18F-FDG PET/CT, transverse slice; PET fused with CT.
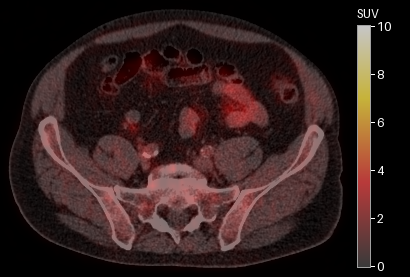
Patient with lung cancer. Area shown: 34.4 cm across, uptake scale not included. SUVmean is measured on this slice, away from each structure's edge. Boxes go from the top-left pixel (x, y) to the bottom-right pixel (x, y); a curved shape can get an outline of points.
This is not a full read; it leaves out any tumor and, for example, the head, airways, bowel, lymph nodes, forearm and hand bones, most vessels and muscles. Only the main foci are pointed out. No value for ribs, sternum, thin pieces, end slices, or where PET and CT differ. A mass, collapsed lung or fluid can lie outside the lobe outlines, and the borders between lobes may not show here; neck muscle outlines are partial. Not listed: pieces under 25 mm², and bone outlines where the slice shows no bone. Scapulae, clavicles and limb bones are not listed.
Pelvic level.
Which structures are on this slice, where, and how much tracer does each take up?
[{"structure": "left iliac artery", "location": "(201, 146) to (213, 155)"}, {"structure": "right iliac artery", "location": "(142, 144) to (157, 157)"}, {"structure": "left iliac vein", "location": "(193, 156) to (213, 171)"}, {"structure": "right iliac vein", "location": "(139, 156) to (149, 168)"}, {"structure": "left deep back muscles", "location": "(184, 230) to (212, 254)", "uptake": "SUVmean 0.6"}, {"structure": "right deep back muscles", "location": "(138, 230) to (170, 254)", "uptake": "SUVmean 0.7"}, {"structure": "left gluteus maximus", "location": "(246, 221) to (291, 245)", "uptake": "SUVmean 0.5"}, {"structure": "right gluteus maximus", "location": "(55, 213) to (104, 245)", "uptake": "SUVmean 0.4"}, {"structure": "left gluteus medius", "location": "outline (321, 151) (324, 151) (324, 162) (328, 166) (324, 167) (320, 195) (313, 195) (304, 208) (280, 216) (274, 224) (250, 229) (250, 217) (255, 216) (255, 209) (263, 204) (263, 200) (280, 184) (295, 180) (296, 175) (304, 175)", "uptake": "SUVmean 0.8"}, {"structure": "right gluteus medius", "location": "(30, 151) to (104, 224)", "uptake": "SUVmean 0.7"}, {"structure": "left iliopsoas", "location": "(213, 134) to (304, 183)", "uptake": "SUVmean 0.8"}, {"structure": "right iliopsoas", "location": "(59, 130) to (133, 183)", "uptake": "SUVmean 0.9"}, {"structure": "left hip bone", "location": "outline (310, 124) (317, 124) (323, 132) (314, 155) (303, 168) (271, 186) (253, 203) (241, 226) (240, 240) (232, 248) (221, 249) (219, 229) (242, 190) (269, 183) (294, 163)", "uptake": "SUVmean 1.5"}, {"structure": "right hip bone", "location": "outline (48, 115) (56, 118) (61, 148) (67, 160) (91, 183) (112, 187) (113, 196) (135, 230) (129, 249) (114, 242) (110, 221) (93, 193) (69, 169) (56, 162) (45, 148) (39, 134) (39, 123)", "uptake": "SUVmean 1.4"}, {"structure": "sacrum", "location": "(114, 176) to (238, 243)", "uptake": "SUVmean 1.5"}, {"structure": "vertebra", "location": "(164, 164) to (190, 172)"}]